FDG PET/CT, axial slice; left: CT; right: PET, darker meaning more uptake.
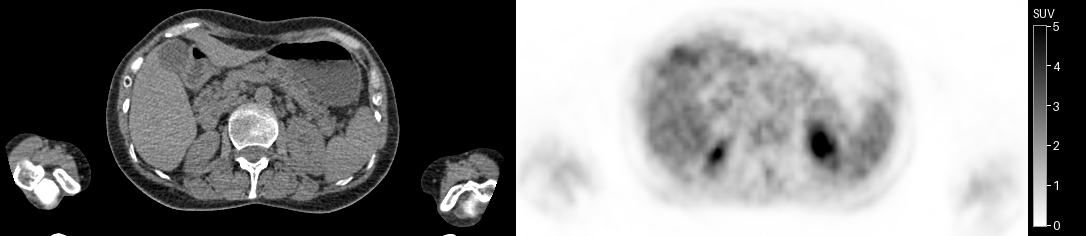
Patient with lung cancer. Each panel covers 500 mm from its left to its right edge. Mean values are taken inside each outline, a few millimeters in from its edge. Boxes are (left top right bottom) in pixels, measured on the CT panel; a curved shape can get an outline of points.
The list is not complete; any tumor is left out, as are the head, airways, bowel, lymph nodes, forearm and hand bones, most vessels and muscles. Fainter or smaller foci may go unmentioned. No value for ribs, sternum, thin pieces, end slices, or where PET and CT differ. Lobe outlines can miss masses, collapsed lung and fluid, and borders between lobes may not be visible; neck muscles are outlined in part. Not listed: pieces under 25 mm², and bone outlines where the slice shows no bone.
Abdominal level.
Gallbladder (157 40 190 72): SUVmean 2.9, above the liver. Left kidney (289 125 323 167): SUVmean 4.9, well above the liver. The right kidney is at (186 131 219 172), SUVmean 3.5, above the liver. Liver (129 48 196 170) and (194 34 262 65): SUVmean 2.4. Pancreas, outline 258,63 276,68 307,91 333,120 331,132 324,132 309,106 301,104 273,76 258,72 247,78 235,78 246,66 and (204 86 234 109), SUVmean 1.8, below the liver. Spleen (321 106 376 181): SUVmean 2.4, similar to the liver. The stomach is at (269 40 360 105) and (195 48 205 58), SUVmean 0.5, well below the liver. Aorta, (255 85 271 102), SUVmean 1.8, below the liver. The inferior vena cava is at (221 97 233 110). Left deep back muscles (260 166 311 198): SUVmean 1.0. The right deep back muscles are at (189 170 248 198), SUVmean 1.1. Left psoas: (278 133 285 152). Right psoas at (221 134 230 155). Left humerus, (440 179 495 210), SUVmean 0.9. Right humerus (14 160 79 193): SUVmean 0.7. The vertebra is at (229 110 277 148) and outline 238,158 250,163 256,163 261,159 267,161 267,165 257,175 252,197 249,195 252,184 251,175 241,167, SUVmean 2.0. Right ribs at (132 57 142 70) and (124 76 131 85) and (123 99 128 112) and (129 143 136 159) and (155 170 168 178). Left ribs at (372 96 379 104) and (375 111 379 119) and (368 154 374 167) and (337 177 351 184).
On PET there is increased uptake at (295 130 318 158), in or next to the left kidney (peak above SUV 5, the top of the scale). On PET there is increased uptake at (195 147 206 161), in or next to the right kidney (peak above SUV 5, the top of the scale).